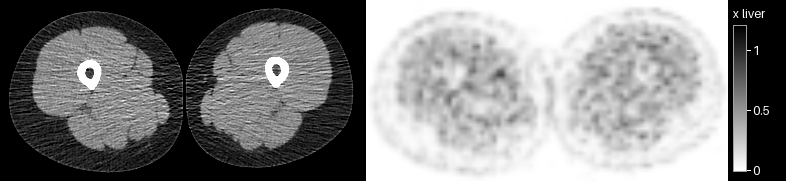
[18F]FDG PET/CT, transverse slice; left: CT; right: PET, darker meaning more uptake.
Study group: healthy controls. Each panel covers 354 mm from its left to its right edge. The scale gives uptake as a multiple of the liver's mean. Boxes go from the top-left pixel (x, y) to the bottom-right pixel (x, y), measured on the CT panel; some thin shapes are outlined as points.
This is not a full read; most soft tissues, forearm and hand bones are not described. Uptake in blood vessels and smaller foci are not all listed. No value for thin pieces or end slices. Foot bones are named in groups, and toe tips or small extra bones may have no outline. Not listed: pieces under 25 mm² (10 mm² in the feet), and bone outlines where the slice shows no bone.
The slice passes through the thighs.
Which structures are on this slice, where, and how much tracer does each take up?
Anatomy and uptake:
- Left femur: (265, 56) to (289, 87); about 0.2 x liver
- Right femur: (77, 59) to (101, 89); about 0.2 x liver